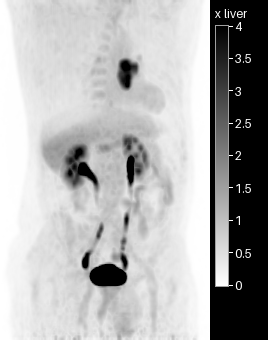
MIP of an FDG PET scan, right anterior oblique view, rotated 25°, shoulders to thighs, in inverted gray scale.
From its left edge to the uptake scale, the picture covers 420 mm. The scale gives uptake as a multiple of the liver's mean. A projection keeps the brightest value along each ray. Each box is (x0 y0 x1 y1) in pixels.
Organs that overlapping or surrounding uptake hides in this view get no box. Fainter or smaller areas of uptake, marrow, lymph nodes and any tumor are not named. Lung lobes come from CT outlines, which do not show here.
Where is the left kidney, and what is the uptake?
At (117 132 154 190); peak above 4 times the liver's mean, the top of the scale.
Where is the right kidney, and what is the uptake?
At (58 139 96 195); peak above 4 times the liver's mean, the top of the scale.
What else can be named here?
Urinary bladder: (85 254 129 293); peak above 4 times the liver's mean, the top of the scale
Liver: (40 114 157 185); projected value about 1.2 x the liver's mean
An area of increased uptake lies in the left lung field, in or next to the left lower lobe, covering (115 58 139 90); peak above 4 times the liver's mean, the top of the scale.
Further increased uptake at (81 249 92 270), (123 212 129 230), (95 224 103 240) and (120 237 126 250) (brightest of these: peak above 4 times the liver's mean, the top of the scale) lies outside the named organs, though on this projection it may overlap them. There is also increased uptake at (119 252 127 258) on this projection (peak above 4 times the liver's mean, the top of the scale).